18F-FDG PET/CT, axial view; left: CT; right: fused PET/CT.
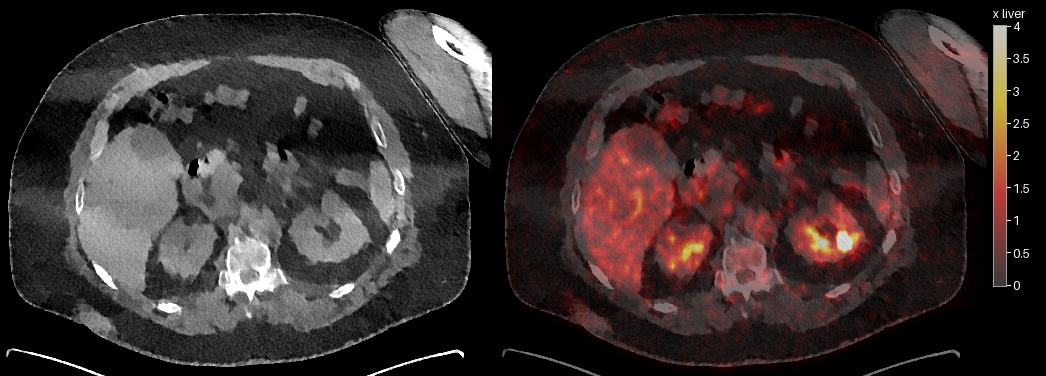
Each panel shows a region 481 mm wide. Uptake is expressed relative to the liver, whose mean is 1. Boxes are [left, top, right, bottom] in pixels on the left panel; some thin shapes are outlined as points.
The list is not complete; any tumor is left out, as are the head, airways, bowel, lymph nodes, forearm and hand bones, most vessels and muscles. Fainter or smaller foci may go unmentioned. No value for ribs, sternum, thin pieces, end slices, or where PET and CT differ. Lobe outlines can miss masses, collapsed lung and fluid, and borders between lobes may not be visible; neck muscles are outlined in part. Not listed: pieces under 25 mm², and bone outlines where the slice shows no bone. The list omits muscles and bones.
Abdominal level.
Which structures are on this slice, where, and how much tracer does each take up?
Gallbladder, [130, 124, 178, 163], mean uptake 0.4 times the liver's. The left kidney is at [290, 190, 369, 261], mean uptake 2.2 times the liver's. Right kidney [158, 219, 215, 276]: mean uptake 1.5 times the liver's. Liver, [84, 127, 181, 289], here 1.1 times the whole liver's mean. Pancreas, [209, 162, 238, 198], mean uptake 0.5 times the liver's. The spleen is at [370, 165, 393, 220], mean uptake 0.5 times the liver's. The stomach is at [210, 150, 223, 161]. Aorta, [249, 211, 274, 235], mean uptake 1.0 times the liver's. Inferior vena cava [212, 199, 237, 216]: mean uptake 0.7 times the liver's.
On PET there is increased uptake at [308, 226, 336, 253] and [340, 230, 363, 252], in or next to the left kidney (brightest of these: peak above 4 times the liver's mean, the top of the scale). On PET there is increased uptake at [174, 236, 178, 242], [174, 261, 178, 268] and [185, 242, 207, 261], in or next to the right kidney (highest among them: peak uptake 3.7 times the liver's mean).